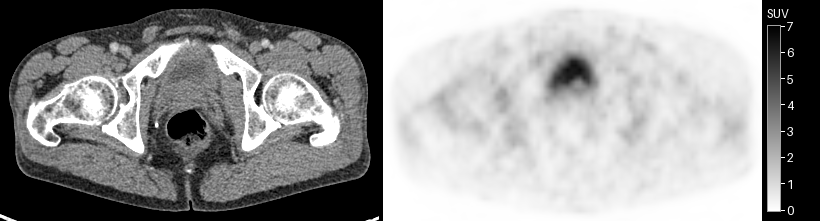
FDG PET/CT, axial slice; CT on the left, PET in inverted gray scale on the right.
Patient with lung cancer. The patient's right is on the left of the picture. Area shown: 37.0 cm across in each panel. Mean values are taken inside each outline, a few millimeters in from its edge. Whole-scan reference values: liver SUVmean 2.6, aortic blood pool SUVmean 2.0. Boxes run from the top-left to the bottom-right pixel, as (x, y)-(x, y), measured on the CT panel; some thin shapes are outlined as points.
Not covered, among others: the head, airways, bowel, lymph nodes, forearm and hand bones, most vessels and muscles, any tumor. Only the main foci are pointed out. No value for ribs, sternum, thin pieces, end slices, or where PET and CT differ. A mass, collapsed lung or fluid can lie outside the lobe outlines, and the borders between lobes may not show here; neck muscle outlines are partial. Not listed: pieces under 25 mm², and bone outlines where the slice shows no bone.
Pelvis.
Urinary bladder, (159, 47)-(218, 99), peak SUV 6.6 in this picture. Left femoral artery: (261, 39)-(270, 46). The right femoral artery is at (109, 43)-(117, 51). The left femoral vein is at (249, 41)-(260, 54). Right femoral vein: (118, 46)-(131, 55). Left gluteus maximus (205, 144)-(354, 199): SUVmean about 0.6. The right gluteus maximus is at (31, 146)-(173, 197), SUVmean about 0.6. The left iliopsoas is at (263, 41)-(305, 69), SUVmean about 0.7. The right iliopsoas is at (72, 46)-(113, 68), SUVmean about 0.8. The left acetabulum, superior pubic ramus and ischium are at outline (208, 44) (225, 47) (260, 73) (253, 92) (254, 103) (270, 110) (281, 121) (281, 126) (256, 148) (246, 151) (241, 146) (246, 120) (241, 81) (236, 75) (226, 74) (218, 68), SUVmean about 1.4. Right acetabulum, superior pubic ramus and ischium, outline (185, 41) (160, 74) (146, 78) (140, 87) (137, 120) (144, 146) (142, 152) (134, 151) (104, 132) (104, 124) (110, 123) (120, 107) (131, 98) (121, 76) (161, 44), SUVmean about 1.5. Left femur (262, 73)-(340, 146): SUVmean about 0.9. Right femur (27, 76)-(118, 145): SUVmean about 1.1.